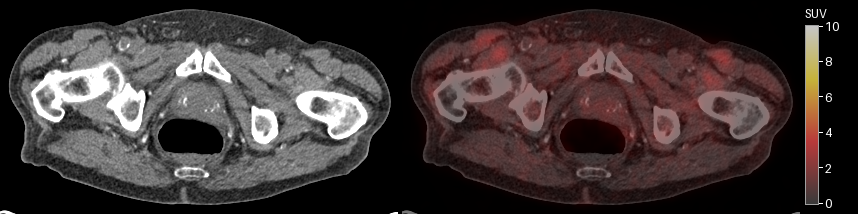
[18F]FDG PET/CT, axial slice; left: CT; right: fused PET/CT.
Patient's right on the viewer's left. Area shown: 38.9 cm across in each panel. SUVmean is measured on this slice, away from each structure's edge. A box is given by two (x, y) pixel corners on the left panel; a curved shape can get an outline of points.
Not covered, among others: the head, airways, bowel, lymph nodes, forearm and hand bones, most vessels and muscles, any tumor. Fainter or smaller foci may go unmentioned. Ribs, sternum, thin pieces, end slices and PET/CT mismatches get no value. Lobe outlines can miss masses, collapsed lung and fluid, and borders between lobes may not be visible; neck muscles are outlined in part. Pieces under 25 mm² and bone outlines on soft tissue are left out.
Pelvis.
Right femoral artery at (119, 37)-(129, 48). Left gluteus maximus (210, 143)-(344, 188): SUVmean 0.6. The right gluteus maximus is at (50, 132)-(166, 185), SUVmean 0.7. Left iliopsoas (296, 66)-(320, 85): SUVmean 1.9. Right iliopsoas (81, 41)-(112, 60): SUVmean 1.9. Left ischium (251, 106)-(277, 143): SUVmean 1.1. The left pubic bone is at (204, 52)-(230, 82), SUVmean 0.8. Right acetabulum and ischium (108, 89)-(144, 131): SUVmean 1.0. Right pubic bone (176, 51)-(201, 76): SUVmean 1.0. Coccyx or lowest sacrum: (181, 168)-(203, 176). Left femur (295, 90)-(367, 138): SUVmean 0.6. Right femur (31, 60)-(124, 121): SUVmean 0.6.